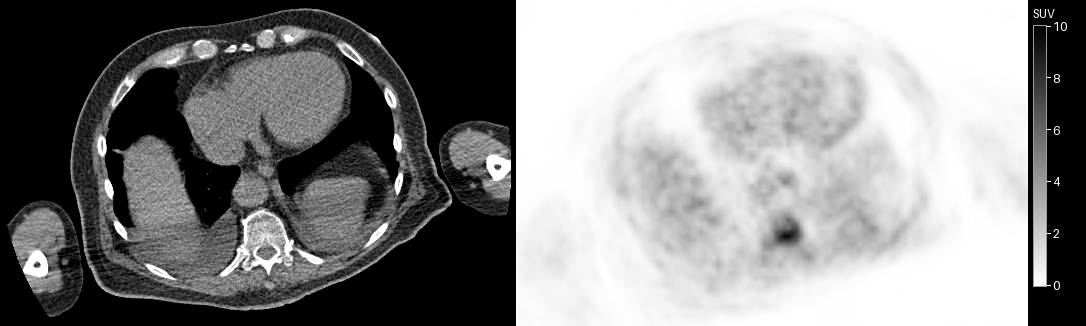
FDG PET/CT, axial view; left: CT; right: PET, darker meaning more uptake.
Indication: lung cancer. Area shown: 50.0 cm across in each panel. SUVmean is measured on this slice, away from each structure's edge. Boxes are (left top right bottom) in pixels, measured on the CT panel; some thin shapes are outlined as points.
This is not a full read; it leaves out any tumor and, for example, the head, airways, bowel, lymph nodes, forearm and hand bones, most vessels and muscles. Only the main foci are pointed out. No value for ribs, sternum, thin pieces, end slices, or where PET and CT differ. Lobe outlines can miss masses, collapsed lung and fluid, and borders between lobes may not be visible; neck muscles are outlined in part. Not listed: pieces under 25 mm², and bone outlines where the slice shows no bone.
Lower chest and upper abdomen.
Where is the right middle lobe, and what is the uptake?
At (109 69 176 127); SUVmean 0.2.
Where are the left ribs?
At (338 43 362 64) and (385 88 394 105) and (394 134 400 150) and (395 172 402 193) and (366 223 387 245) and (288 241 293 250) and (299 251 323 264).
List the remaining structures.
Right humerus: (24 250 47 276); SUVmean 1.0
Left upper lobe: (346 58 385 111); SUVmean 0.1
Vertebra: (243 211 291 273); overlapped by the focus
Left deep back muscles: (274 260 320 285); SUVmean 1.2
Spleen: (303 177 370 239); SUVmean 2.6
Right atrium: (184 88 256 153); SUVmean 2.6
Left lower lobe: outline 375,103 387,103 390,109 396,176 392,176 388,163 370,139 355,138 300,176 291,193 284,191 278,174 278,165 284,159 297,157 319,145 352,112; SUVmean 0.6
Left humerus: (486 154 510 180); SUVmean 0.7
Left ventricle: (280 62 337 131); SUVmean 2.1
Right ventricle: (226 51 310 118); SUVmean 2.3
Liver: (121 134 199 256); SUVmean 2.8 outside the focus
Aorta: (234 179 268 207); SUVmean 2.6
Right ribs: (112 78 134 104) and (98 135 105 154) and (104 179 113 198) and (114 222 125 238) and (220 248 244 276) and (146 263 171 278)
Right deep back muscles: (212 269 263 291); SUVmean 1.5
Right lower lobe: outline 172,109 182,115 190,131 187,150 181,151 165,134 147,130 138,133 116,151 126,216 130,222 123,224 114,210 114,188 106,164 107,134 111,128 153,119 and (181 155 239 224); SUVmean 1.0
Myocardium: outline 311,52 328,55 344,71 347,80 344,104 333,124 319,138 307,144 284,144 269,130 266,108 289,68; SUVmean 2.8
Sternum: (242 44 250 50) and (229 46 236 51)
Inferior vena cava: (203 143 243 164); SUVmean 1.8
Focal uptake in the spine, at (248 215 286 248): peak SUV 9.7 in this picture. There is a focus of increased uptake in the liver (peak SUV 4.6 in this picture), at (173 200 187 207).